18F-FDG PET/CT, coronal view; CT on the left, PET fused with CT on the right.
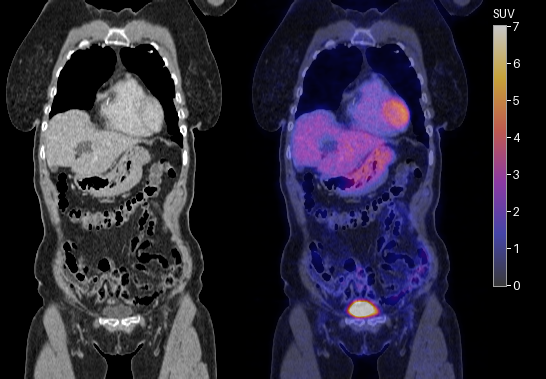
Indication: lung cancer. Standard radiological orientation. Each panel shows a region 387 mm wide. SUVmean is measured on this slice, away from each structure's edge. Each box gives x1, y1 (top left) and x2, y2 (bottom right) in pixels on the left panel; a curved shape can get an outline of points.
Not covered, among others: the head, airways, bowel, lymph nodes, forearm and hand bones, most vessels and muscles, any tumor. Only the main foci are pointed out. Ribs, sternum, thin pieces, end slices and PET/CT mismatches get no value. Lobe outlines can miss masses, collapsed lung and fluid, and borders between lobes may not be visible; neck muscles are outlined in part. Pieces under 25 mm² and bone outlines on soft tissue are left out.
The plane lies in the front part of the trunk.
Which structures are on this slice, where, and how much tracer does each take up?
Outlined structures:
- Bladder: x1=102 y1=306 x2=131 y2=316; peak above the display maximum of SUV 7
- Gallbladder: x1=50 y1=167 x2=56 y2=172
- Liver: x1=45 y1=109 x2=139 y2=175; mean SUV 2.5
- Lower lobe of the left lung: x1=171 y1=135 x2=181 y2=145
- Middle lobe of the right lung: x1=49 y1=77 x2=101 y2=115; mean SUV 0.5
- Upper lobe of the left lung: outline 140,45 150,45 152,47 161,58 162,67 166,69 173,83 174,97 171,100 176,113 178,134 170,134 168,132 165,111 161,101 153,95 136,72 125,67 121,59 120,51 123,49 136,49; mean SUV 0.5
- Upper lobe of the right lung: x1=59 y1=45 x2=115 y2=82; mean SUV 0.4
- Stomach with its contents: x1=74 y1=146 x2=150 y2=196; mean SUV 2.4
- Heart muscle: x1=137 y1=94 x2=164 y2=132; mean SUV 3.2
- Left ventricle: x1=144 y1=103 x2=159 y2=128; mean SUV 3.7
- Right ventricle: x1=102 y1=79 x2=148 y2=136; mean SUV 1.8
- Left pubic bone near the pubic tubercle: x1=121 y1=317 x2=138 y2=325
- Right pubic bone near the pubic tubercle: x1=99 y1=317 x2=117 y2=325
- Sternum: x1=105 y1=28 x2=126 y2=44
- Right ribs: x1=77 y1=39 x2=92 y2=46 and x1=66 y1=51 x2=73 y2=59 and x1=56 y1=68 x2=61 y2=76 and x1=51 y1=88 x2=54 y2=97 and x1=44 y1=107 x2=50 y2=113 and x1=41 y1=122 x2=46 y2=130 and x1=41 y1=146 x2=43 y2=158
- Left ribs: x1=151 y1=43 x2=157 y2=48 and x1=163 y1=58 x2=166 y2=65 and x1=171 y1=75 x2=176 y2=83 and x1=176 y1=94 x2=179 y2=102 and x1=177 y1=111 x2=183 y2=117 and x1=179 y1=126 x2=185 y2=136 and x1=183 y1=152 x2=186 y2=164